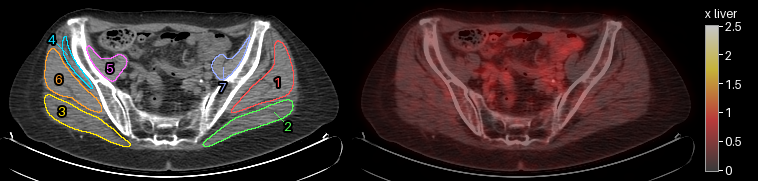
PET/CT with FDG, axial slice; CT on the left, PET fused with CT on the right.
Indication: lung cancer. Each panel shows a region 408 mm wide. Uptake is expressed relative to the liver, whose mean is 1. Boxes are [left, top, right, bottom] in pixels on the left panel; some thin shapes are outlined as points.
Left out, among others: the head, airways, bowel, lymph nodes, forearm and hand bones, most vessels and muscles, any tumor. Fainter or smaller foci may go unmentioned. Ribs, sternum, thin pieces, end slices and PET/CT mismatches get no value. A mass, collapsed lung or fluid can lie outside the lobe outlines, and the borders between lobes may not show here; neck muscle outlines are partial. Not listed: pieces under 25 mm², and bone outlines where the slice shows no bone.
Pelvis.
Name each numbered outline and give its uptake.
1: left gluteus medius, mean uptake 0.3 times the liver's
2: left gluteus maximus, mean uptake 0.2 times the liver's
3: right gluteus maximus, mean uptake 0.3 times the liver's
4: right gluteus minimus
5: right iliopsoas, mean uptake 0.3 times the liver's
6: right gluteus medius, mean uptake 0.3 times the liver's
7: left iliopsoas, mean uptake 0.2 times the liver's
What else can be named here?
Left iliac artery: [203, 64, 209, 69]
Right iliac artery: [121, 73, 126, 77]
Left iliac vein: [203, 71, 211, 79]
Right iliac vein: [130, 72, 136, 78]
Right deep back muscles: [141, 142, 152, 146]
Left gluteus minimus: outline 266,33 270,33 273,39 269,65 252,84 239,92 239,88 262,57 263,38; mean uptake 0.2 times the liver's
Left ilium: outline 257,21 268,24 261,41 258,63 214,123 205,130 203,115 209,98 242,62; mean uptake 0.3 times the liver's
Right ilium: outline 78,18 83,19 84,44 91,63 117,91 116,97 127,121 127,128 123,132 107,114 95,85 74,58 72,33 67,22; mean uptake 0.4 times the liver's
Sacrum: outline 118,92 128,95 137,110 177,122 176,129 180,132 192,123 195,118 194,111 207,97 201,119 202,134 195,142 182,140 175,144 156,144 148,139 136,139 129,132 126,110; mean uptake 0.2 times the liver's